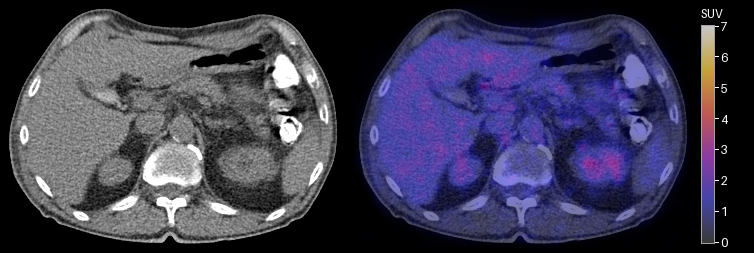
FDG PET/CT, axial view; left: CT; right: fused PET/CT.
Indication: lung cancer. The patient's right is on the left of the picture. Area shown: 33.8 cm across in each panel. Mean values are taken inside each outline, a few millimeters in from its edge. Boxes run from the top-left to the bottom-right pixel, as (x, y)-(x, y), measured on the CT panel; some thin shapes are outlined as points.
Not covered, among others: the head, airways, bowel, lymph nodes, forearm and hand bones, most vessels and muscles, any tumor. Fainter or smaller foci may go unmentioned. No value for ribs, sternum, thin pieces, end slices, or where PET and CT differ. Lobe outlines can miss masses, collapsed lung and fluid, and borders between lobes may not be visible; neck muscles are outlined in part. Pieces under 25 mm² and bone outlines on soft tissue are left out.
The slice passes through the abdomen.
On this slice:
Left adrenal gland: (205, 117)-(233, 127)
Gallbladder: (79, 80)-(95, 90)
Left kidney: (219, 145)-(276, 183); SUVmean 2.0
Right kidney: (99, 156)-(132, 184); SUVmean 1.8
Liver: (29, 30)-(207, 203); SUVmean 1.6
Pancreas: (170, 74)-(227, 104) and (246, 116)-(269, 136); SUVmean 1.6
Spleen: (282, 128)-(318, 193); SUVmean 1.1
Stomach: (146, 44)-(262, 84); SUVmean 0.8
Aorta: (168, 116)-(193, 141); SUVmean 1.5
Inferior vena cava: (136, 111)-(164, 133); SUVmean 1.4
Portal and splenic vein: (134, 94)-(153, 107) and (196, 96)-(210, 106)
Left deep back muscles: (177, 205)-(250, 233); SUVmean 0.7
Right deep back muscles: (99, 205)-(164, 229); SUVmean 0.6
Vertebrae (parts of two levels): (188, 145)-(201, 158) and outline (151, 156) (155, 157) (153, 160) (154, 176) (175, 177) (181, 183) (166, 181) (162, 184) (153, 184) (146, 181) (143, 178) (143, 170) (146, 160) and (157, 197)-(185, 224)
Right ribs: (29, 77)-(39, 95) and (20, 125)-(27, 143) and (36, 176)-(50, 195) and (111, 195)-(137, 209) and (74, 211)-(88, 220)
Left ribs: (308, 71)-(316, 84) and (320, 105)-(327, 121) and (310, 162)-(321, 183) and (208, 202)-(236, 213) and (267, 208)-(284, 220)